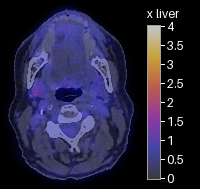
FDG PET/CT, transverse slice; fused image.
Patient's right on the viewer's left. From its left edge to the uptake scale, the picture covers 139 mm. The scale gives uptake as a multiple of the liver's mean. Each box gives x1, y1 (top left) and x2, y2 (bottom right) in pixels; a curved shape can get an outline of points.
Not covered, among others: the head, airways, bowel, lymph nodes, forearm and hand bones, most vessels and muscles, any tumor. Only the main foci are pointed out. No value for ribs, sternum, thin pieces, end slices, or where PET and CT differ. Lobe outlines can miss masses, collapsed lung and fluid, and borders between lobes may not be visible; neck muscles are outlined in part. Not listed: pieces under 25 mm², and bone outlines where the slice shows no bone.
Level of the middle cervical spine.
| Structure | Location |
|---|---|
| cervical vertebrae (parts of two levels) | x1=62 y1=104 x2=74 y2=109 and x1=47 y1=112 x2=94 y2=148 |